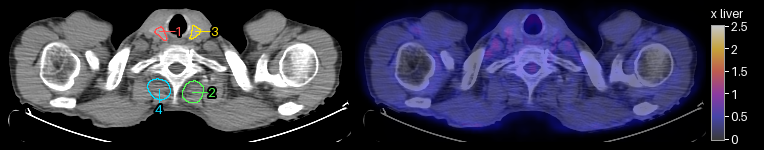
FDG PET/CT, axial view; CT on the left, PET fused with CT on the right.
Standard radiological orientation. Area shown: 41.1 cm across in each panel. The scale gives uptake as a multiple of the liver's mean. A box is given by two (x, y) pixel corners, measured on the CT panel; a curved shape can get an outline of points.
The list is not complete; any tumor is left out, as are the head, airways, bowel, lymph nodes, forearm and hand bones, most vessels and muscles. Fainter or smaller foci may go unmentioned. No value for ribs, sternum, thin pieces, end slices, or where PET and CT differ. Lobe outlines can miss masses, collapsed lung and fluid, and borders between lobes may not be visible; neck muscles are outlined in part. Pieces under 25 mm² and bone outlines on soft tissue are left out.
Lower neck and top of the chest.
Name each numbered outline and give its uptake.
1: right thyroid lobe
2: left deep back muscles, mean uptake 0.3 times the liver's
3: left thyroid lobe
4: right deep back muscles, mean uptake 0.4 times the liver's
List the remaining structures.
Left clavicle: (226, 50)-(251, 89)
Right clavicle: (105, 48)-(128, 88); mean uptake 0.2 times the liver's
Left humerus: (279, 44)-(317, 86); mean uptake 0.1 times the liver's
Right humerus: (40, 43)-(79, 91); mean uptake 0.1 times the liver's
Left scapula: (253, 60)-(288, 87) and (279, 102)-(301, 114); mean uptake 0.3 times the liver's
Right scapula: (51, 96)-(74, 108) and (86, 51)-(98, 69)
Vertebra: outline (170, 49) (174, 53) (179, 49) (186, 50) (190, 61) (202, 69) (185, 79) (177, 90) (175, 101) (170, 81) (158, 72) (146, 72) (149, 67) (158, 64); mean uptake 0.5 times the liver's
Right rib: (131, 58)-(156, 71)
Left rib: (195, 54)-(225, 70)